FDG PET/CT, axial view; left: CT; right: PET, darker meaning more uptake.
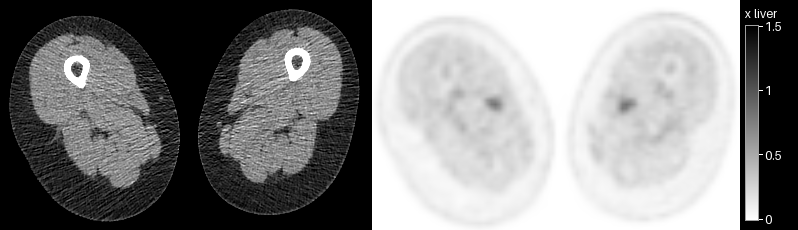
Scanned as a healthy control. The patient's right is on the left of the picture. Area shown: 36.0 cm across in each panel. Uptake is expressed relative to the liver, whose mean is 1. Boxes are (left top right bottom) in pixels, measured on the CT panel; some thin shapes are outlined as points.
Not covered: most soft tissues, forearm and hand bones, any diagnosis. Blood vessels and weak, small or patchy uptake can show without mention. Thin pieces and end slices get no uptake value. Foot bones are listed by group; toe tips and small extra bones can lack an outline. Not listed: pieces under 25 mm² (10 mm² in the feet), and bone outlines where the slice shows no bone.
The slice passes through the thighs.
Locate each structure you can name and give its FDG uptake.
On this slice:
Left femur: (284 47 310 81); mean uptake 0.2 times the liver's
Right femur: (64 55 89 88); mean uptake 0.3 times the liver's